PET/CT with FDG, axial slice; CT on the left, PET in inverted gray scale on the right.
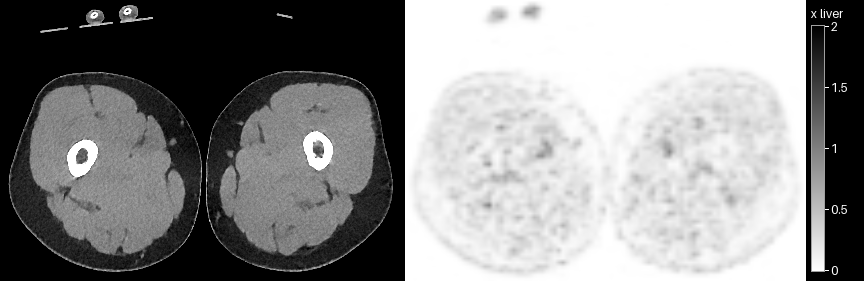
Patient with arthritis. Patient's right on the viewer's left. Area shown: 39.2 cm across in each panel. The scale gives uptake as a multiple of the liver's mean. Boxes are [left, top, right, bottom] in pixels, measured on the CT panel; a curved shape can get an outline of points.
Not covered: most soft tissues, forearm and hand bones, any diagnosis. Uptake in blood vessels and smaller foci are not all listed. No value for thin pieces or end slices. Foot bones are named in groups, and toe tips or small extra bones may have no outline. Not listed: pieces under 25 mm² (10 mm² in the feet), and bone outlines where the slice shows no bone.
Thighs.
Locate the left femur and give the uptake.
At [303, 129, 332, 170]; mean uptake 0.1 times the liver's.
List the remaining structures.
Right femur: [66, 138, 97, 176]; mean uptake 0.2 times the liver's